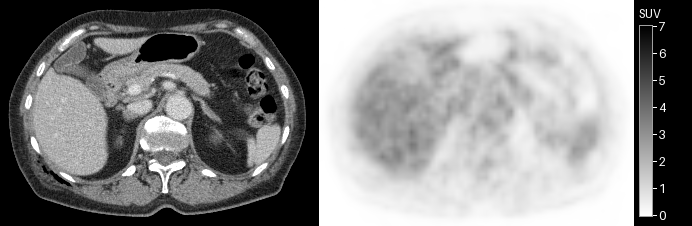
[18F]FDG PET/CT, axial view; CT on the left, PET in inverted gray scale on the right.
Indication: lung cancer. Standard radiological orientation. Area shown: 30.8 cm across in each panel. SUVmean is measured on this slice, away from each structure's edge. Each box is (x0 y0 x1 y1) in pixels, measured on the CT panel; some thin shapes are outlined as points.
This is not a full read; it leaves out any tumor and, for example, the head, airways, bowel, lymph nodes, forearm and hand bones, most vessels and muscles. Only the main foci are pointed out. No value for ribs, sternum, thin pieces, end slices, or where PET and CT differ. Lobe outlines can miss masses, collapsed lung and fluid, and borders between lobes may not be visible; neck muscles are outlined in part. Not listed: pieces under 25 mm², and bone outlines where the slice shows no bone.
Abdominal level.
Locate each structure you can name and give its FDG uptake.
Anatomy and uptake:
Left adrenal gland: (194 97 216 119)
Right adrenal gland: (122 109 135 120)
Gallbladder: (54 43 101 93); SUVmean 1.7
Liver: (33 68 107 174) and (94 37 147 54); SUVmean 2.7
Pancreas: outline 162,63 182,64 198,72 209,83 212,94 208,97 196,93 172,71 154,77 149,85 138,82 128,85 127,81 133,75; SUVmean 2.1
Spleen: (247 124 281 167); SUVmean 2.3
Stomach: (107 32 201 76); SUVmean 1.0
Aorta: (165 95 192 119); SUVmean 2.2
Inferior vena cava: (127 100 152 114); SUVmean 2.4
Portal and splenic vein: (127 83 142 94) and (163 72 178 79)
Left deep back muscles: (171 171 239 200); SUVmean 0.8
Right deep back muscles: (87 174 158 202); SUVmean 0.7
Vertebrae (parts of two levels): (147 117 186 133) and (140 140 147 148) and outline 154,163 160,166 169,166 174,163 182,164 181,168 171,171 167,177 166,193 162,191 163,183 159,172 150,170 151,164
Right ribs: (37 63 44 74) and (25 95 30 107) and (31 137 38 151) and (123 166 135 175) and (60 172 73 180)
Left ribs: (267 58 273 68) and (282 86 287 97) and (282 126 289 142) and (253 163 266 176) and (202 169 215 176)